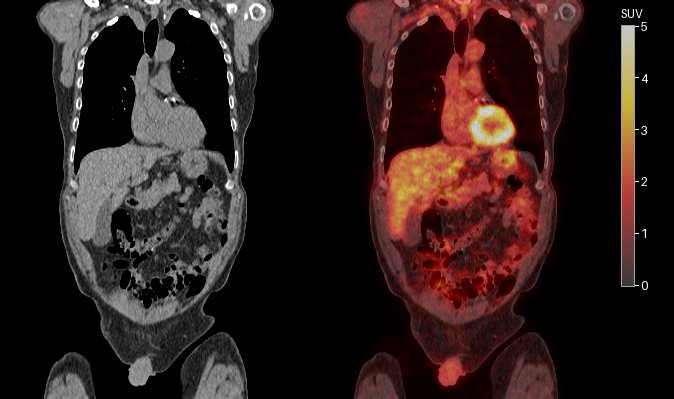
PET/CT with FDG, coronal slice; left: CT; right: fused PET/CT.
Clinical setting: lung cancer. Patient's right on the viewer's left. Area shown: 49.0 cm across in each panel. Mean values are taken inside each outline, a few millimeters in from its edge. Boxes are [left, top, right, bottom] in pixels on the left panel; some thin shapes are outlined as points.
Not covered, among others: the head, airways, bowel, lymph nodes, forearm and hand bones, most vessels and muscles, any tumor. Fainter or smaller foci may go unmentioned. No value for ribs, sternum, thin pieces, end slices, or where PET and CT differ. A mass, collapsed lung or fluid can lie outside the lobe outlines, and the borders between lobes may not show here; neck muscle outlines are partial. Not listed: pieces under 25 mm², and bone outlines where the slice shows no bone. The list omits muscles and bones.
The plane lies in the middle of the trunk.
Gallbladder, [93, 200, 110, 244], SUVmean 1.0, below the liver. The liver is at [75, 144, 172, 239], SUVmean 2.5. Left lower lobe, [205, 129, 232, 169], SUVmean 0.3, well below the liver. Right lower lobe outline 130,133 130,138 118,145 104,145 82,154 75,171 75,150 77,144 82,140 90,137 100,137 101,135 129,135: SUVmean 0.3, well below the liver. Right middle lobe [77, 92, 133, 143]: SUVmean 0.4, well below the liver. Left upper lobe, [164, 9, 230, 143], SUVmean 0.4, well below the liver. The right upper lobe is at [82, 17, 142, 93], SUVmean 0.4, well below the liver. Pancreas, [140, 172, 180, 207], SUVmean 1.9, below the liver. The stomach is at [181, 150, 206, 177] and [138, 200, 142, 205], SUVmean 2.3, similar to the liver. Myocardium, outline 176,105 193,107 201,114 206,124 206,136 192,147 174,147 166,143 162,138 160,124 165,127 169,137 182,144 192,142 202,134 202,126 196,116 190,111 172,110, SUVmean 3.7, above the liver. Right atrium, [129, 101, 157, 141], SUVmean 1.9, below the liver. The left ventricle is at [160, 109, 201, 143], SUVmean 3.5, above the liver. Right ventricle at [154, 126, 162, 141]. Aorta, [144, 88, 164, 119] and [154, 41, 173, 63], SUVmean 2.0, below the liver. Portal and splenic vein at [123, 178, 128, 184]. Pulmonary artery [150, 69, 171, 93]: SUVmean 2.1, below the liver.